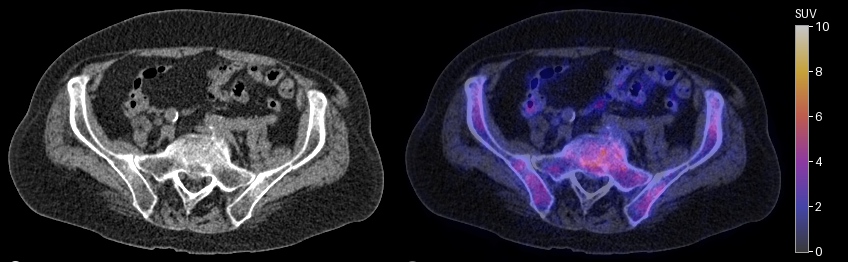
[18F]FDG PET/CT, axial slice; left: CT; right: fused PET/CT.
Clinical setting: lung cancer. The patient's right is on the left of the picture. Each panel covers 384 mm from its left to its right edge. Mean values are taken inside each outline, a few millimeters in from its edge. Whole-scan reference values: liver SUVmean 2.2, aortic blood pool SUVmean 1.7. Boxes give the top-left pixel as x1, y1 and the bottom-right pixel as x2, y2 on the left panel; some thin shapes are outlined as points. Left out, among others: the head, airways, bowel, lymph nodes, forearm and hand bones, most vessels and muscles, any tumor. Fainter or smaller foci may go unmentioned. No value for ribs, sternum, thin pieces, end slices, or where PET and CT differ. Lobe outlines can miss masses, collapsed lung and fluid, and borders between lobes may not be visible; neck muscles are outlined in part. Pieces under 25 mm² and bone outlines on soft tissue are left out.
Pelvic level.
| Structure | Location | Uptake |
|---|---|---|
| left iliac artery | x1=206 y1=115 x2=274 y2=131 | mean SUV 1.2, below the liver |
| right iliac artery | x1=164 y1=109 x2=177 y2=122 | - |
| left iliac vein | x1=198 y1=126 x2=235 y2=142 | - |
| right common iliac vein | x1=161 y1=126 x2=174 y2=137 | - |
| left paraspinal muscles | x1=193 y1=200 x2=226 y2=232 | mean SUV 0.6 |
| right paraspinal muscles | x1=155 y1=193 x2=183 y2=228 | mean SUV 0.5 |
| left gluteus maximus | x1=256 y1=206 x2=280 y2=220 | - |
| right gluteus maximus | x1=96 y1=189 x2=131 y2=215 | mean SUV 0.4 |
| left gluteus medius | outline 335,124 342,126 345,132 346,165 343,171 328,182 307,186 272,205 261,206 262,200 279,181 311,166 326,154 | mean SUV 0.8 |
| right gluteus medius | outline 52,123 57,124 70,143 114,170 128,187 128,194 115,191 81,169 53,162 45,149 45,129 | mean SUV 0.8 |
| right gluteus minimus | x1=61 y1=99 x2=75 y2=140 | - |
| left iliopsoas muscle | x1=247 y1=109 x2=309 y2=166 | mean SUV 0.9 |
| right iliopsoas muscle | outline 89,110 103,131 113,139 134,141 132,124 138,116 145,116 151,128 143,142 134,143 134,151 115,151 96,137 87,115 | mean SUV 0.8 |
| left iliac bone | outline 313,89 325,97 321,150 280,177 256,201 250,217 238,226 234,225 228,206 250,187 260,172 284,165 302,150 309,128 309,91 | mean SUV 2.7 |
| right iliac bone | outline 81,74 87,77 84,107 90,130 111,151 132,155 133,165 156,197 147,219 134,207 133,195 121,175 71,128 67,85 70,79 | mean SUV 2.7 |
| sacrum | x1=134 y1=140 x2=255 y2=207 | mean SUV 3.2 |